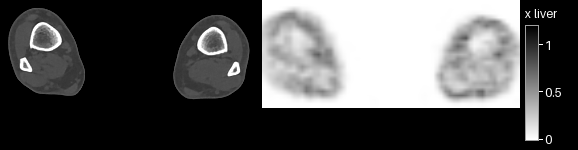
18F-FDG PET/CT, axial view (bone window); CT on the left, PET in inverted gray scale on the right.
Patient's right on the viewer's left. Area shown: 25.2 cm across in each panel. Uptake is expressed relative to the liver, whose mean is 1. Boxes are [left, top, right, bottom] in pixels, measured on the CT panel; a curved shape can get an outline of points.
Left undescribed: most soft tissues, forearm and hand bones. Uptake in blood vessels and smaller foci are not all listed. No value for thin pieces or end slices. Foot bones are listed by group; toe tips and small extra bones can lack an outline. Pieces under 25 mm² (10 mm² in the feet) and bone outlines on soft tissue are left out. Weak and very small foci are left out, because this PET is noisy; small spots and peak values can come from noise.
The slice passes through the lower legs.
| Structure | Location | Uptake |
|---|---|---|
| left fibula | [227, 60, 240, 76] | - |
| right fibula | [19, 57, 31, 72] | - |
| left tibia | [197, 25, 228, 55] | mean uptake 0.2 times the liver's |
| right tibia | [29, 21, 62, 50] | mean uptake 0.3 times the liver's |